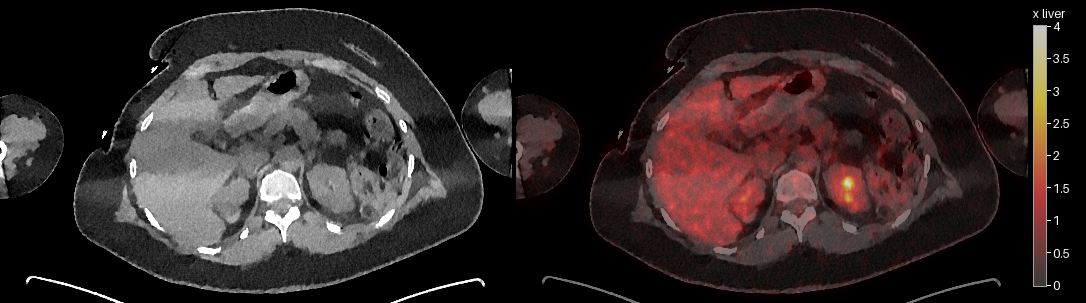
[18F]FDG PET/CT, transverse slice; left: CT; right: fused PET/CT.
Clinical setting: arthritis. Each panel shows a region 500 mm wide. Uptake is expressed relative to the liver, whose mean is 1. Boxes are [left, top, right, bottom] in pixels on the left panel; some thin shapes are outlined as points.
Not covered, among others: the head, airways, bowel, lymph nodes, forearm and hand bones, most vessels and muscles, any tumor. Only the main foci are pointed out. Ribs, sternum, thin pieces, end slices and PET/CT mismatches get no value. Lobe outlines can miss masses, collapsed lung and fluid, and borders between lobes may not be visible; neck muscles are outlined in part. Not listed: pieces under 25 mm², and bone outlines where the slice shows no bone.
The slice passes through the abdomen.
The left adrenal gland is at [308, 150, 315, 160]. Right adrenal gland: [245, 174, 254, 178]. Gallbladder: [192, 128, 215, 141]. Left kidney [308, 164, 355, 212]: mean uptake 1.4 times the liver's. The right kidney is at [213, 176, 249, 223]. Liver, [140, 81, 237, 244] and [213, 75, 261, 94], mean uptake on this slice 1.0 times the whole liver's mean. Pancreas [262, 107, 318, 141]: mean uptake 0.5 times the liver's. The stomach is at [230, 70, 307, 127], mean uptake 0.5 times the liver's. The aorta is at [279, 147, 301, 170], mean uptake 0.7 times the liver's. The inferior vena cava is at [241, 151, 268, 173], mean uptake 0.7 times the liver's. The portal and splenic vein is at [282, 127, 289, 134] and [305, 134, 312, 138]. The left deep back muscles are at [289, 217, 348, 252], mean uptake 0.1 times the liver's. The right deep back muscles are at [226, 223, 279, 261], mean uptake 0.2 times the liver's. Right humerus at [0, 141, 6, 161]. Vertebrae (parts of two levels) [261, 170, 300, 203] and [290, 205, 298, 215] and [265, 210, 272, 218] and outline 292,213 298,216 294,220 287,219 286,243 282,243 281,230 265,219 270,216 284,219 285,216 291,216: mean uptake 0.7 times the liver's. The right ribs are at [141, 114, 153, 130] and [131, 160, 136, 178] and [146, 209, 163, 232] and [240, 229, 248, 238] and [198, 248, 220, 253]. The left ribs are at [377, 88, 390, 102] and [400, 120, 407, 131] and [408, 156, 413, 176] and [375, 211, 393, 227] and [326, 223, 341, 232].
On PET there is increased uptake at [325, 177, 337, 190] and [329, 192, 335, 201], in or next to the left kidney (brightest of these: peak over 4 x liver, where the scale ends).